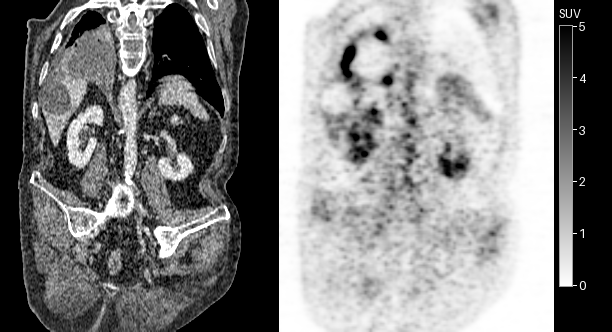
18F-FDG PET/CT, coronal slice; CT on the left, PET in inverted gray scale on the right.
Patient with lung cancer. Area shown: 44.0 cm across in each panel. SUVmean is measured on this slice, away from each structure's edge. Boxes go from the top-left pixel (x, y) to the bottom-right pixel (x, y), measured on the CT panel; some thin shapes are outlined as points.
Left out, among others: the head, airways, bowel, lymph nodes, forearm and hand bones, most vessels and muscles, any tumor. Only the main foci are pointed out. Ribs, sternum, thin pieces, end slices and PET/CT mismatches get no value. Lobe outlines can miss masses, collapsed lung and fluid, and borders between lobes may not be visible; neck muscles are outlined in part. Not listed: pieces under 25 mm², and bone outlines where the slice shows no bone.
The plane lies in the back part of the trunk.
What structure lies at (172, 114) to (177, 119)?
Portal and splenic vein.
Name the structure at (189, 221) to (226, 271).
Left gluteus medius, SUVmean about 1.6.
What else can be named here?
Pancreas: (172, 118) to (181, 123)
Right gluteus medius: (32, 188) to (66, 245); SUVmean about 1.5
Left gluteus maximus: (117, 272) to (210, 331); SUVmean about 0.7
Left ribs: (188, 0) to (194, 5) and (153, 0) to (172, 7) and outline (195, 13) (202, 17) (202, 20) (206, 24) (207, 33) (209, 35) (207, 35) (202, 28) (199, 27) (198, 24) (195, 22) and (207, 39) to (215, 67) and (222, 90) to (228, 108) and (221, 135) to (225, 149)
Left iliopsoas: outline (148, 158) (153, 159) (155, 168) (162, 178) (172, 210) (199, 208) (209, 204) (212, 206) (211, 211) (204, 217) (194, 218) (176, 226) (161, 222) (148, 202) (144, 190) (142, 169); SUVmean about 1.2
Right ribs: outline (90, 0) (108, 0) (107, 7) (106, 5) (105, 7) (82, 8) (74, 18) (65, 23) (63, 27) (60, 27) (69, 11) (80, 8) and (51, 34) to (61, 52) and (39, 62) to (47, 83) and (32, 101) to (36, 117)
Aorta: (118, 81) to (136, 177); SUVmean about 2.8
Left lower lobe: (151, 6) to (223, 113) and (146, 86) to (151, 95); SUVmean about 0.3
Left gluteus minimus: outline (205, 227) (209, 230) (194, 241) (191, 241) (184, 252) (180, 252) (178, 244) (181, 238) (191, 231) (204, 229); SUVmean about 1.1
Sacrum and coccyx: (81, 203) to (131, 232) and (103, 283) to (118, 295); SUVmean about 1.4
Vertebrae (parts of 7 levels): (130, 0) to (135, 3) and (111, 0) to (119, 7) and (119, 0) to (151, 14) and (119, 13) to (144, 35) and (120, 38) to (145, 53) and (120, 53) to (143, 72) and (125, 73) to (135, 76) and (109, 184) to (132, 205); SUVmean about 1.5
Right gluteus maximus: (32, 238) to (96, 316); SUVmean about 1.0
Liver: outline (68, 77) (84, 81) (85, 91) (78, 106) (69, 114) (66, 123) (63, 124) (63, 128) (59, 131) (57, 143) (53, 143) (49, 136) (42, 109) (45, 107) (49, 113) (58, 113) (73, 104) (71, 98) (67, 97) (67, 94) (62, 91) (64, 88) (59, 85) (62, 79) (67, 79); SUVmean about 2.3
Right lower lobe: (71, 11) to (104, 35)
Spleen: (158, 75) to (209, 119); SUVmean about 2.2
Right psoas: (81, 143) to (106, 194); SUVmean about 1.5
Left kidney: (158, 152) to (192, 179); SUVmean about 3.7
Right hip bone: outline (34, 171) (39, 173) (45, 187) (58, 197) (62, 203) (70, 206) (80, 206) (80, 213) (86, 223) (86, 233) (81, 237) (75, 237) (70, 232) (64, 208) (46, 194) (42, 188) (37, 187) (30, 181); SUVmean about 1.6
Right deep back muscles: (120, 0) to (127, 3)
Left scapula: (207, 0) to (217, 8)
Right iliopsoas: outline (46, 182) (54, 188) (71, 191) (80, 199) (80, 203) (77, 205) (76, 203) (65, 202) (58, 194) (46, 187); SUVmean about 1.2
Left hip bone: outline (219, 204) (224, 204) (229, 214) (228, 218) (215, 220) (202, 228) (191, 230) (180, 238) (171, 254) (160, 256) (160, 246) (154, 235) (158, 225) (177, 227) (194, 219) (204, 218); SUVmean about 1.4
Left adrenal gland: (149, 109) to (158, 115)
Left iliac or femoral vein: (134, 197) to (145, 215)
Right kidney: (67, 105) to (102, 168); SUVmean about 3.7
On PET there is increased uptake at (163, 159) to (170, 175) and (176, 163) to (183, 168), in or next to the left kidney (brightest of these: peak over SUV 5, where the scale ends). Increased uptake in or close to the right kidney lies at (73, 133) to (79, 140), (82, 152) to (87, 155) and (92, 109) to (97, 113); brightest of these: peak over SUV 5, where the scale ends.
Focal uptake in the chest, right of the midline, next to the liver, at (61, 45) to (75, 76): peak over SUV 5, where the scale ends. There is a focus of increased uptake in the chest, right of the midline (peak over SUV 5, where the scale ends), at (96, 30) to (107, 38). There is a focus of increased uptake in the lower chest or upper abdomen, right of the midline (peak over SUV 5, where the scale ends), at (104, 77) to (111, 83).